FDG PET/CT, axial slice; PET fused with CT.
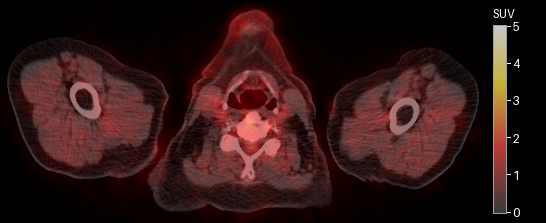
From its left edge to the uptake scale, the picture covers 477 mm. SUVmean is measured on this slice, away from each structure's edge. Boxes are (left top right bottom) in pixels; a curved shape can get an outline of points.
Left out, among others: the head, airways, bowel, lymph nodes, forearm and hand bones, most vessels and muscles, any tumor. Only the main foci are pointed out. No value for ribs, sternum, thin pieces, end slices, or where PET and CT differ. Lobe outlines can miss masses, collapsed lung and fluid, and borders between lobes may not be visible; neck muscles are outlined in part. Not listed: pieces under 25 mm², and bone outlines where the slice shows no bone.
Middle of the neck.
[{"structure": "left deep back muscles (part)", "location": "(257 156 280 178)", "uptake": "SUVmean about 0.7"}, {"structure": "right deep back muscles (part)", "location": "(212 154 237 175)", "uptake": "SUVmean about 0.9"}, {"structure": "left humerus", "location": "(389 98 418 134)", "uptake": "SUVmean about 0.5"}, {"structure": "right humerus", "location": "(70 82 100 119)", "uptake": "SUVmean about 0.5"}, {"structure": "cervical vertebrae (parts of two levels)", "location": "(237 117 279 140) and (223 122 233 130) and outline 224,134 236,139 237,146 246,156 259,151 271,139 277,139 279,146 274,153 261,150 251,161 253,177 247,174 241,177 246,162 237,149 221,149 220,142", "uptake": "SUVmean about 1.8"}]